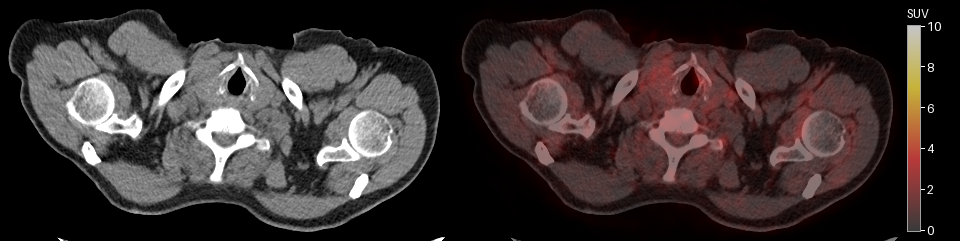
FDG PET/CT, transverse slice; CT on the left, PET fused with CT on the right.
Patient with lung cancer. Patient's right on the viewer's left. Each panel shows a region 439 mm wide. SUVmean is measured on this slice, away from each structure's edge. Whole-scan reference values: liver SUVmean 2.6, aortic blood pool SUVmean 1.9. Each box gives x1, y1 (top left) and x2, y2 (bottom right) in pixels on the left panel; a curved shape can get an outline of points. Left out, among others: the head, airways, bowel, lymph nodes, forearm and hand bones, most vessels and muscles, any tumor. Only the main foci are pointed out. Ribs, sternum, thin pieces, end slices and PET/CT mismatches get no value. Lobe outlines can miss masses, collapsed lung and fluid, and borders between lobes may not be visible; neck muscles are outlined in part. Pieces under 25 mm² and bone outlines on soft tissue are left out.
The slice passes through the lower neck.
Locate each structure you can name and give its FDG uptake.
| Structure | Location | Uptake |
|---|---|---|
| left paraspinal muscles (part) | x1=227 y1=150 x2=260 y2=182 | mean SUV 0.9 |
| right paraspinal muscles (part) | x1=183 y1=141 x2=212 y2=172 | mean SUV 0.9 |
| left clavicle | x1=283 y1=79 x2=302 y2=110 | mean SUV 0.9 |
| right clavicle | x1=157 y1=71 x2=184 y2=108 | mean SUV 0.8 |
| left humerus | x1=347 y1=110 x2=393 y2=157 | mean SUV 0.6 |
| right humerus | x1=65 y1=78 x2=114 y2=128 | mean SUV 0.7 |
| left scapula | x1=317 y1=138 x2=360 y2=164 and x1=350 y1=174 x2=368 y2=197 | mean SUV 0.7 |
| right scapula | x1=97 y1=113 x2=141 y2=137 and x1=81 y1=142 x2=99 y2=163 | mean SUV 1.1 |
| vertebrae (parts of two levels) | outline 229,109 238,113 245,128 235,132 212,129 209,132 212,142 226,149 234,146 241,136 248,135 252,136 252,143 230,152 218,179 213,180 215,153 198,138 198,129 187,126 187,123 203,121 197,127 203,130 213,112 and x1=253 y1=138 x2=268 y2=149 | mean SUV 1.5 |